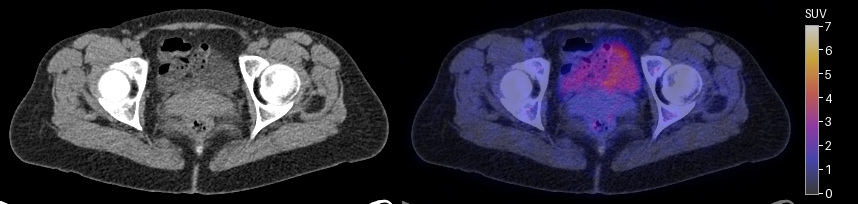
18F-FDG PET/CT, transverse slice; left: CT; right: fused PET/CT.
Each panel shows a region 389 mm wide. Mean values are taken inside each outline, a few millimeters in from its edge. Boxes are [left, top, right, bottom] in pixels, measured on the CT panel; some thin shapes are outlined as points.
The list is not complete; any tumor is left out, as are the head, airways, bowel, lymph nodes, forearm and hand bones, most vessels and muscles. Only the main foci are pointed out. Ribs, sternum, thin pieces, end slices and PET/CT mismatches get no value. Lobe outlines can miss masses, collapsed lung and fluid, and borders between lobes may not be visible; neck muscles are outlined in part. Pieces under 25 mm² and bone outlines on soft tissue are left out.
The slice passes through the pelvis.
[{"structure": "bladder", "location": "[165, 61, 237, 93]", "uptake": "SUV up to 3.7 here"}, {"structure": "left external iliac or femoral artery", "location": "[258, 38, 268, 46]"}, {"structure": "right external iliac or femoral artery", "location": "[123, 38, 131, 46]"}, {"structure": "left external iliac or femoral vein", "location": "[248, 43, 259, 52]"}, {"structure": "right external iliac or femoral vein", "location": "[131, 43, 142, 54]"}, {"structure": "left gluteus maximus", "location": "outline 335,110 341,112 341,120 334,131 322,139 272,152 230,168 215,168 215,157 225,147 250,143 283,127 321,118", "uptake": "mean SUV 0.6"}, {"structure": "right gluteus maximus", "location": "outline 58,109 75,120 128,133 152,146 168,147 177,153 179,165 160,168 119,152 71,142 58,131", "uptake": "mean SUV 0.6"}, {"structure": "left gluteus medius", "location": "[309, 98, 328, 117]"}, {"structure": "right gluteus medius", "location": "[54, 76, 85, 119]", "uptake": "mean SUV 0.8"}, {"structure": "left gluteus minimus", "location": "[306, 76, 316, 97]"}, {"structure": "right gluteus minimus", "location": "[78, 83, 104, 112]"}, {"structure": "left iliopsoas muscle", "location": "[263, 38, 298, 60]", "uptake": "mean SUV 0.6"}, {"structure": "right iliopsoas muscle", "location": "[88, 36, 128, 59]", "uptake": "mean SUV 0.7"}, {"structure": "left pelvic bone around the acetabulum", "location": "outline 242,55 259,56 267,61 268,68 262,80 261,72 257,76 256,88 262,87 269,100 291,104 281,117 263,126 253,137 251,133 257,122 257,110 238,62 238,56", "uptake": "mean SUV 1.4"}, {"structure": "right iliac bone and acetabulum", "location": "[101, 58, 147, 129]", "uptake": "mean SUV 1.2"}, {"structure": "left femur", "location": "[260, 63, 300, 105]", "uptake": "mean SUV 0.9"}, {"structure": "right femur", "location": "[96, 69, 129, 101]", "uptake": "mean SUV 1.0"}]